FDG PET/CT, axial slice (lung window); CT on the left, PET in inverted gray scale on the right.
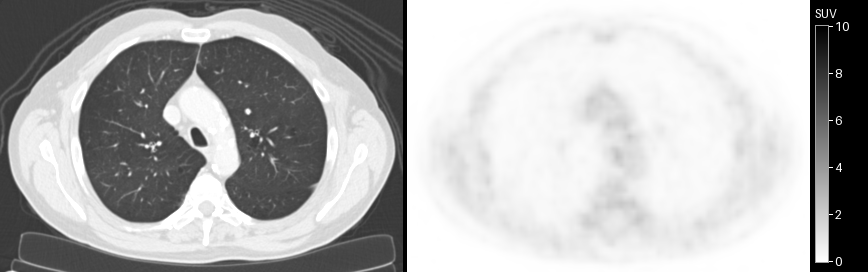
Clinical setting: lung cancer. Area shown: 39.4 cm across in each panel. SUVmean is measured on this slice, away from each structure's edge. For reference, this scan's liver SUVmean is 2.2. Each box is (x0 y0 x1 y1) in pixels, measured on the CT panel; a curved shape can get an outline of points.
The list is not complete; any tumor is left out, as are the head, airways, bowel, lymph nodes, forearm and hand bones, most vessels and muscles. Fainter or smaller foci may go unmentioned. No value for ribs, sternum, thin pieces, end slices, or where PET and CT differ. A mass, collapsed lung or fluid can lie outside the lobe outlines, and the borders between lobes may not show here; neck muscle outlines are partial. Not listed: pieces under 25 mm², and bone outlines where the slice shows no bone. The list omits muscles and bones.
Thoracic level.
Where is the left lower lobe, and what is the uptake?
At (225 178 313 219); SUVmean 0.4, well below the liver.
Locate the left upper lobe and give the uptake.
At (197 37 327 188); SUVmean 0.3, well below the liver.
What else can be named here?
Aorta: (180 88 237 174); SUVmean 1.4, below the liver
Right upper lobe: (78 40 205 222); SUVmean 0.3, well below the liver